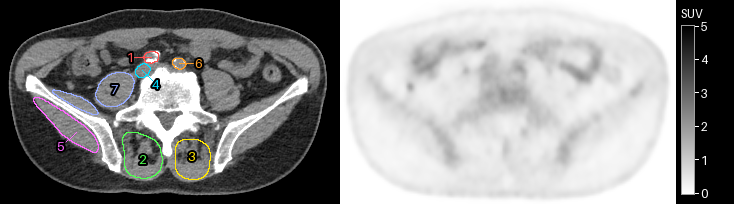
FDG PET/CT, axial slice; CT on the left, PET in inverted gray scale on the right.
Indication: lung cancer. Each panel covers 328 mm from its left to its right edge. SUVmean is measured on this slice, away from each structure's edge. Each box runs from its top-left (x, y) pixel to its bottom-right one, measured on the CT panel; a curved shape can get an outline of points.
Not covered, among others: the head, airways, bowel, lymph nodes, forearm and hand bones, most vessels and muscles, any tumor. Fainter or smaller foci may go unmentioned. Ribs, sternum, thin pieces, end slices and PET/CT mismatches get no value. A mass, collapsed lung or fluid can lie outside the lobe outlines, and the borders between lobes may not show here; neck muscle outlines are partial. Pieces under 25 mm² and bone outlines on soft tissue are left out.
Pelvis.
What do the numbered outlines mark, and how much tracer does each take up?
1: right common iliac artery
2: right deep back muscles, SUVmean 0.4
3: left deep back muscles, SUVmean 0.5
4: right common iliac vein
5: right gluteus medius, SUVmean 0.6
6: left common iliac artery
7: right psoas and iliacus, SUVmean 0.5
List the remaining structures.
Left common iliac vein: (152, 64) to (167, 68)
Left gluteus medius: outline (291, 99) (297, 101) (294, 110) (266, 139) (248, 151) (240, 153) (235, 150) (243, 133); SUVmean 0.6
Left psoas: (203, 70) to (237, 108); SUVmean 0.5
Left iliacus: outline (271, 96) (273, 98) (263, 107) (242, 117) (232, 118) (234, 113) (247, 105)
Left ilium: outline (304, 77) (306, 90) (241, 132) (232, 145) (231, 158) (220, 172) (215, 172) (214, 157) (226, 127) (269, 107); SUVmean 1.2
Right ilium: outline (28, 75) (34, 76) (49, 92) (70, 106) (107, 123) (121, 158) (119, 172) (109, 169) (103, 161) (100, 142) (90, 127) (26, 88); SUVmean 1.2
Vertebra: (116, 70) to (215, 155); SUVmean 1.4